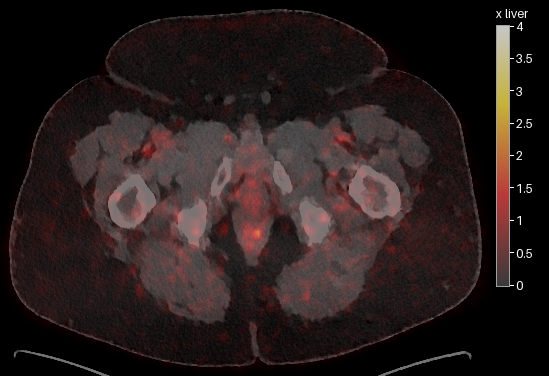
[18F]FDG PET/CT, transverse slice; fused image.
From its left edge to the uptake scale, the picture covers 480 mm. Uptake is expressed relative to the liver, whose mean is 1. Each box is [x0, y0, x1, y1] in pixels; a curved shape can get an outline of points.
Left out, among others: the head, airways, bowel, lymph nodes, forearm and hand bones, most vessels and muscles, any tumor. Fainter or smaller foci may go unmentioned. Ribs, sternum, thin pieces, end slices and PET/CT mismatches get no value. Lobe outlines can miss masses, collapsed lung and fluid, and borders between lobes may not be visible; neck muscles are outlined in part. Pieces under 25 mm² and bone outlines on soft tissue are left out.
Pelvic level.
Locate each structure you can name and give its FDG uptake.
The left gluteus maximus is at [280, 229, 385, 314], mean uptake 0.2 times the liver's. Right gluteus maximus [117, 240, 225, 317]: mean uptake 0.2 times the liver's. Left iliopsoas: [351, 154, 361, 162]. The left ischium is at [298, 202, 328, 244], mean uptake 0.3 times the liver's. Left inferior pubic (ischiopubic) ramus and ischium [273, 162, 295, 199]: mean uptake 0.2 times the liver's. Right inferior pubic (ischiopubic) ramus and ischium outline 226,157 229,159 228,181 216,196 206,202 203,242 195,246 178,230 178,214 196,207 207,198 218,167: mean uptake 0.3 times the liver's. The left femur is at [349, 164, 400, 218], mean uptake 0.3 times the liver's. The right femur is at [108, 173, 156, 227], mean uptake 0.3 times the liver's.